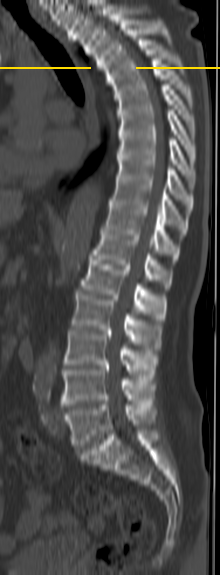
Sagittal CT along the spine; the yellow line, broken over the vertebra, marks the level of the next picture.
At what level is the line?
The line runs through the body of T4.
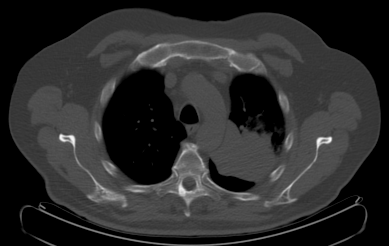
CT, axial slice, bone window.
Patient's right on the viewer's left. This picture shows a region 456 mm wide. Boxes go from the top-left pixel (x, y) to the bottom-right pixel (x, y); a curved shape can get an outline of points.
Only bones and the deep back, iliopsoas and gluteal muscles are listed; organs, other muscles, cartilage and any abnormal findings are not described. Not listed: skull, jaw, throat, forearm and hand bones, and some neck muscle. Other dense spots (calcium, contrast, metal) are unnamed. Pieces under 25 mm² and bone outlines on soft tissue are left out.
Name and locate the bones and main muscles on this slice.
[{"structure": "T4", "location": "(175, 145) to (204, 171) and (185, 208) to (189, 216)"}, {"structure": "part of T5", "location": "outline (188, 171) (198, 172) (200, 183) (219, 198) (197, 196) (187, 205) (176, 193) (168, 192) (161, 196) (157, 194) (163, 187) (175, 183) (181, 172)"}, {"structure": "left rib 1", "location": "(248, 54) to (265, 73)"}, {"structure": "left rib 2", "location": "(279, 92) to (288, 112)"}, {"structure": "left rib 3", "location": "(284, 132) to (292, 150)"}, {"structure": "left rib 4", "location": "(270, 165) to (284, 181)"}, {"structure": "left rib 5", "location": "(227, 192) to (258, 200) and (203, 173) to (221, 189)"}, {"structure": "right rib 1", "location": "(131, 47) to (153, 68)"}, {"structure": "right rib 2", "location": "(100, 80) to (114, 103)"}, {"structure": "right rib 3", "location": "(95, 122) to (100, 141)"}, {"structure": "right rib 4", "location": "(102, 161) to (115, 175)"}, {"structure": "right rib 5", "location": "outline (173, 172) (176, 175) (172, 180) (148, 192) (134, 192) (122, 189) (122, 187) (128, 185) (157, 186) (167, 181)"}, {"structure": "sternum", "location": "(168, 40) to (230, 61)"}, {"structure": "left scapula", "location": "outline (320, 136) (329, 136) (331, 141) (318, 148) (316, 159) (293, 183) (289, 195) (294, 199) (267, 206) (266, 201) (275, 198) (311, 163) (315, 157) (316, 139)"}, {"structure": "right scapula", "location": "outline (60, 134) (71, 134) (75, 137) (75, 154) (80, 164) (101, 185) (122, 194) (126, 199) (124, 206) (116, 200) (94, 201) (88, 197) (94, 190) (94, 182) (78, 164) (72, 145) (59, 139)"}, {"structure": "left paraspinal muscles", "location": "(193, 197) to (222, 215)"}, {"structure": "right paraspinal muscles", "location": "(154, 194) to (182, 214)"}]